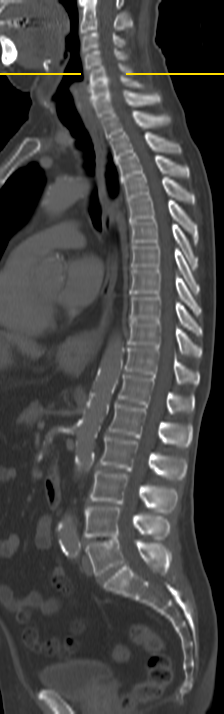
Sagittal CT along the spine; the yellow line, broken over the vertebra, marks the level of the next picture.
The slice is at C5.
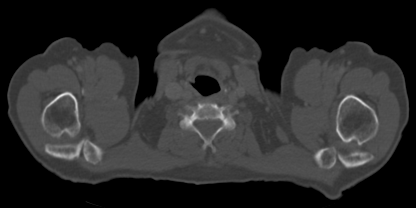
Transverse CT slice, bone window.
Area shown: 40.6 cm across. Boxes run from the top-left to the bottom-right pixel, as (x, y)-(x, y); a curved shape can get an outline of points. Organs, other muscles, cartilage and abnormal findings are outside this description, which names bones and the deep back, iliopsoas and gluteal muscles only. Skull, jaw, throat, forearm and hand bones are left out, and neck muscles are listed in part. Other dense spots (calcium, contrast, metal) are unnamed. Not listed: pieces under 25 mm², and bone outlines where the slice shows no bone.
C5 vertebra at outline (198, 103) (214, 103) (218, 107) (231, 105) (231, 109) (221, 111) (225, 116) (238, 111) (231, 116) (234, 129) (221, 129) (211, 140) (214, 152) (211, 146) (202, 147) (204, 140) (195, 130) (184, 129) (179, 124) (182, 119) (179, 113) (191, 116) (193, 111) (185, 107) (195, 107). Left clavicle: (313, 148)-(335, 168). Right clavicle: (82, 139)-(103, 162). Left humerus: (335, 94)-(378, 146). Right humerus at (40, 91)-(79, 139). The left scapula is at (337, 148)-(372, 168). The right scapula is at (45, 139)-(83, 160). Left deep back muscles (part): (218, 139)-(234, 155). Right deep back muscles (part): (179, 142)-(192, 152).